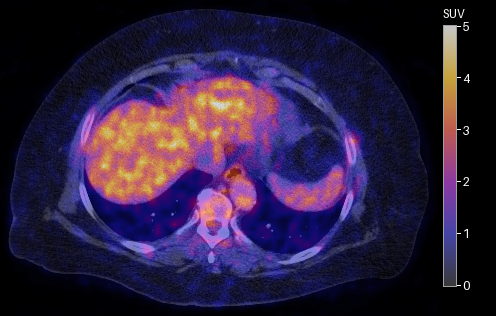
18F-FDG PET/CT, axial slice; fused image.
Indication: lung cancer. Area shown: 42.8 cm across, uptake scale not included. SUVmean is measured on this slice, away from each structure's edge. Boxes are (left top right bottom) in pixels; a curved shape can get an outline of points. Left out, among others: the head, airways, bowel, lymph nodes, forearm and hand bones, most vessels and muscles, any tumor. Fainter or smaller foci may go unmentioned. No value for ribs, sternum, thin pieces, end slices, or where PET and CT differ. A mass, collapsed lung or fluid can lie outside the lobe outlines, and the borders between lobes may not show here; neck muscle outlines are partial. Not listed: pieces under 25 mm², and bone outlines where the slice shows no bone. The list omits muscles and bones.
Level of the lung bases and upper abdomen.
Liver, (86 77 270 202), SUVmean about 3.2. Left lower lobe (241 178 344 253): SUVmean about 0.9. Right lower lobe (86 171 211 241): SUVmean about 1.0. Spleen (271 165 342 210): SUVmean about 2.3. Aorta, (231 178 256 210), SUVmean about 2.5. Inferior vena cava (194 148 225 174): SUVmean about 1.8.